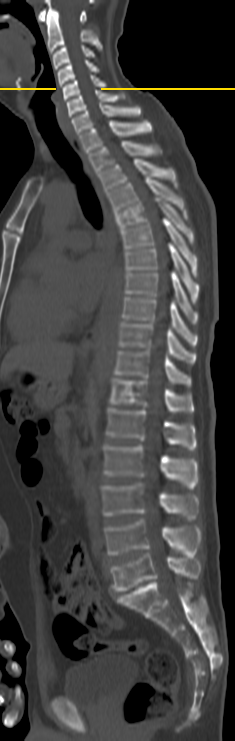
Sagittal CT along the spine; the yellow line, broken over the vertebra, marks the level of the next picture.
The line runs through the body of C5.
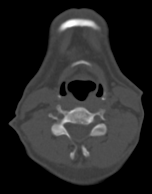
CT, axial slice, bone window.
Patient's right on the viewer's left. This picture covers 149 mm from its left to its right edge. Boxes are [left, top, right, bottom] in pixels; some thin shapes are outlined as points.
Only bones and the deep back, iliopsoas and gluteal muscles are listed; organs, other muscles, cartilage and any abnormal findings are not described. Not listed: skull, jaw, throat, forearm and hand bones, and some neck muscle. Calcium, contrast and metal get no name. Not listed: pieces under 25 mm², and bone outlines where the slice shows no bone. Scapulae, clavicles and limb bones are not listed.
The C5 vertebra is at outline 57,105 64,111 84,108 96,113 104,109 104,119 94,115 89,124 68,121 63,125 70,138 64,133 54,135 51,126 59,122 48,114 55,116 59,122 64,118 and [90, 128, 106, 135] and [82, 145, 89, 156] and [70, 146, 76, 158]. Part of C6 at [93, 123, 106, 128]. Left deep back muscles (part): [93, 148, 99, 155].